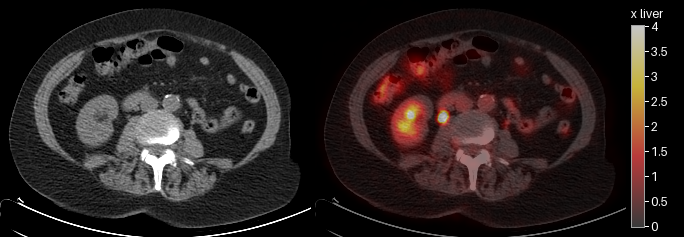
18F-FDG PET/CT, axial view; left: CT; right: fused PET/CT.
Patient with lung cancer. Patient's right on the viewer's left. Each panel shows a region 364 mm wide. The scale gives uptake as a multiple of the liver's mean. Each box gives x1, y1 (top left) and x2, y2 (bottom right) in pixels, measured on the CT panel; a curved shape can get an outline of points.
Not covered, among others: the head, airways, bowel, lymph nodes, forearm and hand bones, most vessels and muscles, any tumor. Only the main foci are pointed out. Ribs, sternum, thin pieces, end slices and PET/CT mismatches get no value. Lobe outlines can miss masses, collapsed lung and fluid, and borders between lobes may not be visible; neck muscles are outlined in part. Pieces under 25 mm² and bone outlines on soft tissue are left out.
Abdomen.
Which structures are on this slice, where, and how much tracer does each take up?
[{"structure": "right kidney", "location": "x1=76 y1=94 x2=118 y2=144", "uptake": "mean uptake 1.8 times the liver's"}, {"structure": "aorta", "location": "x1=162 y1=94 x2=179 y2=110", "uptake": "mean uptake 0.7 times the liver's"}, {"structure": "inferior vena cava", "location": "x1=140 y1=97 x2=157 y2=110"}, {"structure": "left deep back muscles", "location": "x1=165 y1=165 x2=212 y2=200", "uptake": "mean uptake 0.2 times the liver's"}, {"structure": "right deep back muscles", "location": "x1=101 y1=164 x2=151 y2=194", "uptake": "mean uptake 0.3 times the liver's"}, {"structure": "left psoas", "location": "x1=182 y1=130 x2=201 y2=157", "uptake": "mean uptake 0.2 times the liver's"}, {"structure": "right psoas", "location": "x1=117 y1=119 x2=135 y2=153", "uptake": "mean uptake 0.4 times the liver's"}, {"structure": "vertebrae (parts of two levels)", "location": "x1=154 y1=129 x2=178 y2=143 and x1=141 y1=150 x2=147 y2=159 and x1=167 y1=151 x2=173 y2=158 and x1=146 y1=155 x2=169 y2=189 and x1=184 y1=159 x2=192 y2=164"}]
On PET there is increased uptake at x1=83 y1=105 x2=103 y2=133, in or next to the right kidney (peak above 4 times the liver's mean, the top of the scale).
Further areas of uptake in the abdomen or pelvis: x1=122 y1=110 x2=133 y2=123; peak above 4 times the liver's mean, the top of the scale.